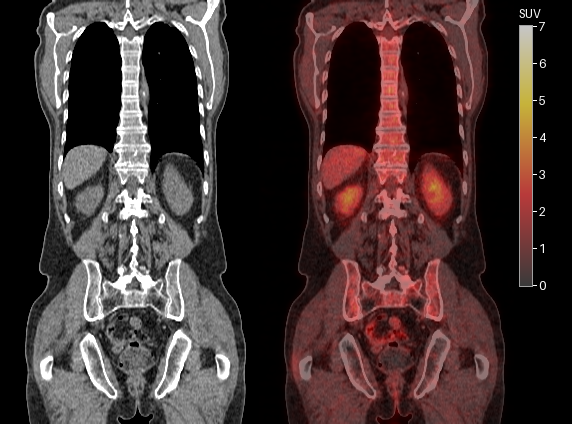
[18F]FDG PET/CT, coronal view; CT on the left, PET fused with CT on the right.
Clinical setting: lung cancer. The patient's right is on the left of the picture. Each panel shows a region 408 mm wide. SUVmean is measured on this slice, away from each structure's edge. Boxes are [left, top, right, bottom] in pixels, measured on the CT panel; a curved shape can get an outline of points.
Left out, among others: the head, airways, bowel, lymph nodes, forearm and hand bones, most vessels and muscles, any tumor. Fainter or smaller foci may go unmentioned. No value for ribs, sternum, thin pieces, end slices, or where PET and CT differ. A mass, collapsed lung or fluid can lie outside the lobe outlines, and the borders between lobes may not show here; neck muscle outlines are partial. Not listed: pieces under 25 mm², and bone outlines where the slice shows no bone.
The plane lies in the back part of the trunk.
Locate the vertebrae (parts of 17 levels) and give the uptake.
At [126, 0, 128, 7] and [124, 9, 132, 22] and [131, 17, 147, 29] and [112, 21, 125, 29] and [120, 38, 139, 53] and [121, 54, 139, 68] and [122, 69, 137, 83] and [121, 84, 137, 97] and [121, 99, 139, 113] and [117, 114, 145, 128] and [115, 131, 149, 145] and [114, 148, 148, 166] and [116, 169, 146, 183] and [115, 188, 151, 217] and [119, 208, 123, 219] and [140, 210, 146, 217] and [103, 212, 107, 220] and [159, 214, 163, 222] and [131, 220, 137, 235] and [131, 238, 137, 254] and [129, 255, 137, 269] and [140, 266, 144, 267] and [117, 268, 121, 275] and [122, 268, 146, 282]; mean SUV 2.3.
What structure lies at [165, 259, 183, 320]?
Left iliac bone, mean SUV 1.9.
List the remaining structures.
Left kidney: [162, 167, 192, 215]; mean SUV 2.9
Right pelvic bone: [79, 334, 116, 399]; mean SUV 0.8
Left ribs: [147, 17, 160, 23] and [173, 23, 186, 35] and [139, 36, 142, 44] and [190, 47, 196, 57] and [195, 68, 201, 78] and [198, 86, 202, 98] and [199, 103, 203, 115] and [199, 126, 203, 136] and [204, 150, 207, 164] and [204, 182, 206, 192] and [197, 216, 202, 222]
Right paraspinal muscles: [102, 220, 128, 269] and [107, 4, 123, 20]; mean SUV 0.7
Upper lobe of the right lung: [71, 23, 117, 61]; mean SUV 0.4
Upper lobe of the left lung: outline 155,23 167,24 171,28 175,28 182,38 174,35 170,29 167,29 166,27 162,27 161,25 157,25
Left gluteus maximus: [202, 289, 233, 352] and [204, 390, 223, 421]; mean SUV 0.7
Lower lobe of the left lung: [143, 24, 203, 170]; mean SUV 0.3
Right gluteus maximus: [35, 293, 62, 355] and [51, 390, 65, 419] and [53, 343, 58, 346]; mean SUV 0.8
Right gluteus medius: [66, 263, 85, 324] and [52, 334, 54, 337]; mean SUV 0.8
Right kidney: [75, 186, 103, 215]; mean SUV 3.1
Left paraspinal muscles: [140, 218, 170, 265] and [131, 2, 150, 18]; mean SUV 0.8
Liver: [63, 144, 106, 188]; mean SUV 2.1
Right femur: [40, 355, 51, 380]; mean SUV 0.5
Right scapula: outline 47,13 53,13 53,27 57,34 61,34 65,30 68,32 74,26 71,33 61,35 55,43 56,67 58,68 56,93 59,99 59,106 56,106 54,87 56,70 54,45 56,36 48,25
Left femur: [216, 353, 228, 380]; mean SUV 0.6
Left gluteus medius: outline 182,265 191,266 198,280 194,295 195,303 197,309 206,315 216,336 217,344 196,333 190,325 187,310 185,309 180,277 180,266; mean SUV 0.8
Lower lobe of the right lung: [63, 45, 120, 153]; mean SUV 0.2
Right ribs: [108, 23, 113, 27] and [73, 26, 83, 40] and [118, 36, 120, 42] and [65, 51, 71, 63] and [63, 71, 67, 83] and [63, 90, 67, 102] and [63, 111, 66, 123] and [62, 131, 64, 143] and [58, 156, 62, 170] and [58, 182, 61, 194] and [65, 214, 68, 222]
Right psoas muscle: [112, 184, 114, 194]
Sacrum: [98, 280, 168, 316]; mean SUV 1.4
Left pelvic bone: [155, 330, 191, 399]; mean SUV 0.8
Right iliac bone: [82, 259, 101, 320]; mean SUV 1.8
Aorta: [140, 73, 149, 100]
Left scapula: outline 207,0 218,0 204,26 214,81 210,108 207,108 207,101 211,97 213,81 206,41 201,26 187,20 187,17 191,17 193,21 200,21 206,12; mean SUV 0.9